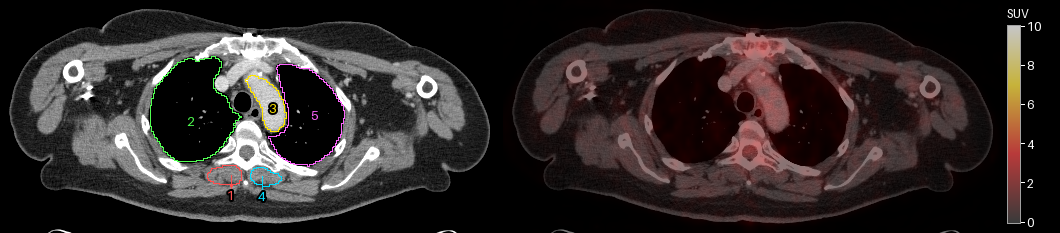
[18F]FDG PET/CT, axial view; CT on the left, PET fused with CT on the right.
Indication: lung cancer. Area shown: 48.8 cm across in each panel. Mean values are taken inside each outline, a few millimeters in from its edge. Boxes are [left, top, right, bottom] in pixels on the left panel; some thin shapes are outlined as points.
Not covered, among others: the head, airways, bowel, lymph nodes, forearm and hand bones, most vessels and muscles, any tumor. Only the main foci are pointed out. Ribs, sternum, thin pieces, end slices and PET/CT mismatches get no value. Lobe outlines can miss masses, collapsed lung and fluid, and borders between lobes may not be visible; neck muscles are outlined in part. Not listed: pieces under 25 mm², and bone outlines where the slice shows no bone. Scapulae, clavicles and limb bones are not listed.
Thoracic level.
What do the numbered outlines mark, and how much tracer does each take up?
1: right deep back muscles, SUVmean about 0.7
2: right upper lobe, SUVmean about 0.5
3: aorta, SUVmean about 1.5
4: left deep back muscles, SUVmean about 0.7
5: left upper lobe, SUVmean about 0.5
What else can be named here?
Sternum: [226, 34, 283, 57]
Vertebrae (parts of two levels): [239, 121, 259, 134] and outline 237,135 256,141 259,154 270,159 278,169 273,171 264,164 254,164 245,171 235,163 219,163 220,159 236,151
Right ribs: [200, 47, 210, 55] and [153, 59, 173, 81] and [142, 115, 147, 132] and [224, 138, 234, 151] and [159, 158, 183, 169]
Left ribs: [297, 53, 316, 71] and [336, 85, 350, 107] and [336, 139, 346, 155] and outline 263,140 266,146 284,161 297,167 315,170 316,174 299,174 290,164 288,168 280,167 261,150 260,145